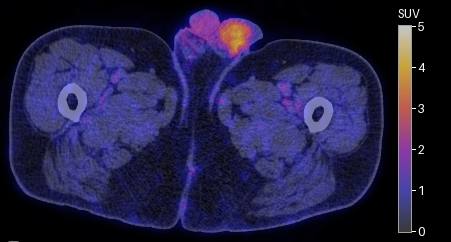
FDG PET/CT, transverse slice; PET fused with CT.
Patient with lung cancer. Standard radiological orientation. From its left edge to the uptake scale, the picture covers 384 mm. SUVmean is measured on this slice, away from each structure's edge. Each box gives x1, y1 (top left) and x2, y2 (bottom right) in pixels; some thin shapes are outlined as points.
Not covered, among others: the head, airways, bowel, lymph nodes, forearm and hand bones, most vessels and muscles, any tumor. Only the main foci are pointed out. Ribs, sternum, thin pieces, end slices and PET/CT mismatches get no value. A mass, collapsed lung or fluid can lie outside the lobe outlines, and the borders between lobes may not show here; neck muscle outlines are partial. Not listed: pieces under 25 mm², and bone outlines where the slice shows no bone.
Upper thighs.
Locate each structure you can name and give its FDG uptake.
On this slice:
Left gluteus maximus: x1=266 y1=155 x2=326 y2=208; mean SUV 0.7
Right gluteus maximus: x1=52 y1=143 x2=103 y2=193; mean SUV 0.6
Left femur: x1=304 y1=96 x2=332 y2=131; mean SUV 0.6
Right femur: x1=57 y1=83 x2=86 y2=120; mean SUV 0.6